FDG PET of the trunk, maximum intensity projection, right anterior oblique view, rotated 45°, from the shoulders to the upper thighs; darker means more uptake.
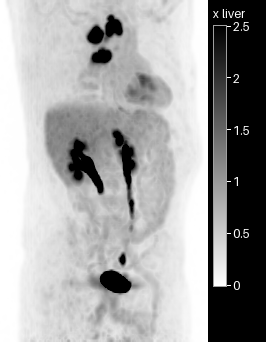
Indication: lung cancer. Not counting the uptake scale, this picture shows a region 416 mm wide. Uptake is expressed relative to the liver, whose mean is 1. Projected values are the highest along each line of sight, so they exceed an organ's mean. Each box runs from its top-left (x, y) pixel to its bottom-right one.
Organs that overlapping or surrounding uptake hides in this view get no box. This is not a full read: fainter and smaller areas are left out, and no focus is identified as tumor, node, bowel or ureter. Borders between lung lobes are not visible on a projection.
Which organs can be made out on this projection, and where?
Heart (102, 64) to (172, 115): peak uptake 1.9 times the liver's mean. The liver is at (41, 102) to (159, 187), projected value about 1.1 x the liver's mean. Left kidney, (103, 121) to (142, 177), peak above 2.5 times the liver's mean, the top of the scale. The right kidney is at (58, 129) to (96, 187), peak above 2.5 times the liver's mean, the top of the scale. The urinary bladder is at (98, 269) to (133, 295), peak above 2.5 times the liver's mean, the top of the scale.
Increased uptake in the chest, right of the midline covers (85, 14) to (123, 45) (peak above 2.5 times the liver's mean, the top of the scale). There is a focus of increased uptake in the chest, right of the midline (peak above 2.5 times the liver's mean, the top of the scale), at (89, 46) to (113, 65).
Further increased uptake at (118, 254) to (126, 265) (peak above 2.5 times the liver's mean, the top of the scale) lies outside the named organs, though on this projection it may overlap them. There is also increased uptake at (122, 164) to (135, 212) on this projection (peak above 2.5 times the liver's mean, the top of the scale).